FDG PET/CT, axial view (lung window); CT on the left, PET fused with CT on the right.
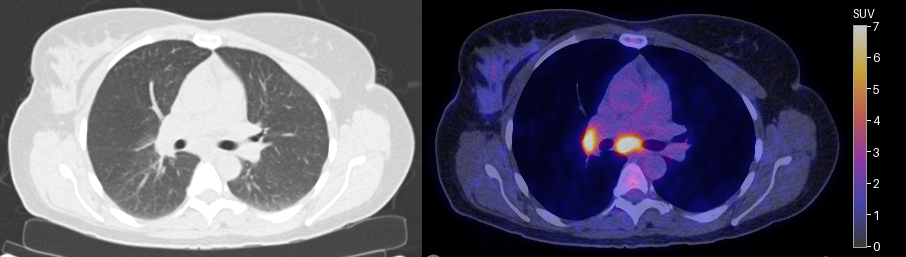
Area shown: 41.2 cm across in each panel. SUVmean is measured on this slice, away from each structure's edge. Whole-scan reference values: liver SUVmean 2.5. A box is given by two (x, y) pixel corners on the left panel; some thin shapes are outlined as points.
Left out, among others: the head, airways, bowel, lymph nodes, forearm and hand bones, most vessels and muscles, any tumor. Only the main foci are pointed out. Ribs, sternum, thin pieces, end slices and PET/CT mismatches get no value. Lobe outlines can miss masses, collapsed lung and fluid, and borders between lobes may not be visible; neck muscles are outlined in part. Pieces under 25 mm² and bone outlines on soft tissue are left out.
The slice passes through the chest.
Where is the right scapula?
At (59, 165)-(102, 220).
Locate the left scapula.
Outline (362, 156) (364, 160) (350, 170) (343, 191) (307, 224) (306, 221) (330, 202) (341, 190) (351, 160).
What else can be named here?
Pulmonary artery: outline (225, 79) (235, 79) (241, 87) (237, 120) (232, 124) (214, 124) (203, 134) (187, 135) (165, 143) (162, 133) (170, 125) (183, 124) (213, 112) and (245, 144)-(258, 158); SUVmean 2.0 outside the focus, below the liver
Left lower lobe: (227, 159)-(309, 211); SUVmean 0.9, well below the liver
Right ribs: (107, 36)-(150, 69) and (81, 121)-(86, 148) and (90, 175)-(101, 195) and (175, 191)-(192, 215) and (111, 210)-(138, 226)
Right middle lobe: (111, 112)-(157, 146)
Left upper lobe: (214, 47)-(329, 189); SUVmean 0.6, well below the liver
Right lower lobe: (90, 145)-(200, 218); SUVmean 0.7, well below the liver
Left deep back muscles: (214, 210)-(244, 229); SUVmean 0.9
Right deep back muscles: (174, 212)-(206, 232); SUVmean 1.2
Vertebra: (191, 164)-(221, 194) and (191, 199)-(243, 221); SUVmean 2.3
Right upper lobe: (87, 39)-(210, 155); SUVmean 0.5, well below the liver
Aorta: (184, 78)-(217, 109) and (218, 155)-(240, 178); SUVmean 1.9, below the liver
Left ribs: (318, 96)-(329, 118) and (328, 141)-(335, 160) and (313, 173)-(326, 195) and (224, 187)-(229, 195) and (237, 203)-(248, 210) and (261, 207)-(300, 221)
Sternum: (193, 33)-(220, 47)
There is a focus of increased uptake in the chest, near the midline, next to the pulmonary artery and the right lower lobe (peak above SUV 7, the top of the scale), at (187, 134)-(219, 155). There is a focus of increased uptake at the edge of the pulmonary artery (peak above SUV 7, the top of the scale), at (155, 127)-(171, 154).